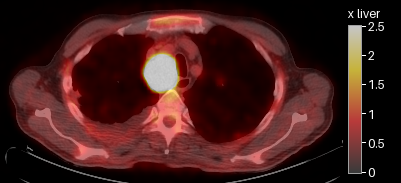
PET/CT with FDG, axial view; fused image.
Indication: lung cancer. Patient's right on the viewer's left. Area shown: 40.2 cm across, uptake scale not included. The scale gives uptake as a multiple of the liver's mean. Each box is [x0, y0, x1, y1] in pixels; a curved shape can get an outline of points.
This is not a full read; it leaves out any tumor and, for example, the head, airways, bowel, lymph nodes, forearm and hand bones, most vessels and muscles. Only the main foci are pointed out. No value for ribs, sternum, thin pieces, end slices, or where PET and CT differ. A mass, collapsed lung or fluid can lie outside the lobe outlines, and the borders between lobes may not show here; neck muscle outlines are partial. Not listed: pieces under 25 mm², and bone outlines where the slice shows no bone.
The slice passes through the chest.
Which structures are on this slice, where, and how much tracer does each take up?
| Structure | Location | Uptake |
|---|---|---|
| left upper lobe | [185, 27, 273, 141] | mean uptake 0.2 times the liver's |
| right upper lobe | [72, 35, 158, 123] | mean uptake 0.3 times the liver's |
| left deep back muscles | [172, 134, 196, 153] | mean uptake 0.5 times the liver's |
| right deep back muscles | [139, 132, 163, 151] | mean uptake 0.5 times the liver's |
| left scapula | outline 294,113 305,114 306,118 296,122 285,137 265,150 261,155 261,162 247,158 232,160 235,155 252,154 275,143 288,131 | - |
| right scapula | outline 45,108 49,109 53,125 63,135 91,148 102,148 107,155 92,154 79,158 77,145 59,134 46,117 36,115 36,110 | - |
| sternum | [145, 15, 202, 33] | - |
| vertebrae (parts of two levels) | [158, 90, 183, 111] and outline 162,111 180,113 181,121 191,132 178,131 167,143 160,131 144,131 | - |
| right ribs | [75, 46, 89, 62] and [63, 77, 71, 92] and [69, 103, 82, 123] and [144, 108, 157, 123] | - |
| left ribs | [255, 43, 271, 64] and [274, 80, 282, 100] and [182, 110, 193, 126] and [257, 112, 272, 132] | - |
Focal uptake in the chest, near the midline, next to the right upper lobe and the spine, at [142, 52, 179, 92]: peak above 2.5 times the liver's mean, the top of the scale.